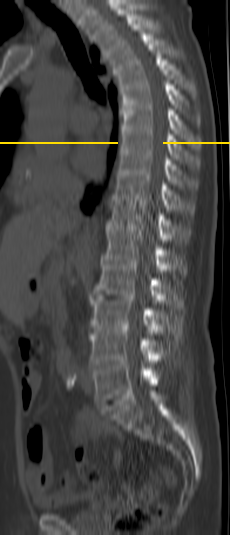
Sagittal CT along the spine; the yellow line, broken over the vertebra, marks the level of the next picture.
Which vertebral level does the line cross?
The slice is at T9.
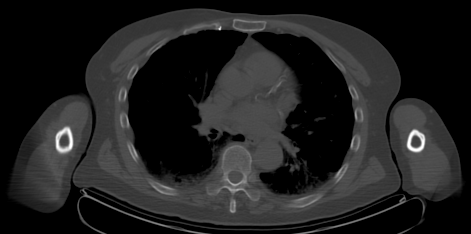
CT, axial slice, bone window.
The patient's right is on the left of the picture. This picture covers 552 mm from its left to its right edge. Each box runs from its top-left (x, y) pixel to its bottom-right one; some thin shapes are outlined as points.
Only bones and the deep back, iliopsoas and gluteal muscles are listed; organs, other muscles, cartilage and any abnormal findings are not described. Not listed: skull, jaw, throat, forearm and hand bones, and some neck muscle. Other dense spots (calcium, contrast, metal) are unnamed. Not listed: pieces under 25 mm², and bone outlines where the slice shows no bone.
Anatomy:
Part of T8: (230, 199) to (234, 212)
T9: (207, 145) to (259, 200)
Left rib 4: (327, 51) to (344, 71)
Left rib 5: (349, 86) to (357, 99)
Left rib 6: (355, 108) to (362, 122)
Left rib 7: (351, 135) to (359, 151)
Left rib 8: (335, 164) to (347, 182)
Left rib 9: (287, 194) to (320, 206)
Right rib 4: (147, 40) to (164, 55)
Right rib 5: (127, 65) to (137, 79)
Right rib 6: (119, 88) to (125, 101)
Right rib 7: (120, 113) to (128, 127)
Right rib 8: (127, 142) to (137, 162)
Right rib 9: (149, 181) to (177, 195)
Sternum: (232, 19) to (266, 31)
Left humerus: (406, 129) to (425, 153)
Right humerus: (55, 126) to (73, 154)
Left paraspinal muscles: (237, 195) to (268, 211)
Right paraspinal muscles: (195, 191) to (228, 208)